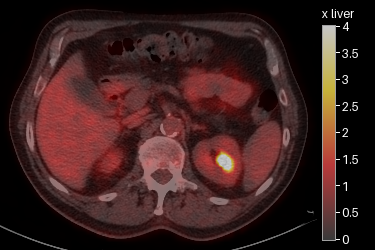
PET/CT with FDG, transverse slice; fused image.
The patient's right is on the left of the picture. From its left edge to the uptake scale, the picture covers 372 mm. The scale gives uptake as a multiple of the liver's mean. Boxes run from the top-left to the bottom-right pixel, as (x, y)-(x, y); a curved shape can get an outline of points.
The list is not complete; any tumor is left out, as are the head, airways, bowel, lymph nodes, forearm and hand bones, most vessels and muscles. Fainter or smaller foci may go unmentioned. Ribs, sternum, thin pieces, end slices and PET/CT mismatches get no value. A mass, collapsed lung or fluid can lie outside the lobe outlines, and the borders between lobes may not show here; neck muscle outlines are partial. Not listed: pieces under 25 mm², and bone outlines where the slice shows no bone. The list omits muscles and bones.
Abdomen.
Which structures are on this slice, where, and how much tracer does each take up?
[{"structure": "left adrenal gland", "location": "(190, 123)-(203, 129)"}, {"structure": "right adrenal gland", "location": "(124, 131)-(130, 133)"}, {"structure": "gallbladder", "location": "(73, 76)-(101, 106)", "uptake": "mean uptake 0.3 times the liver's"}, {"structure": "left kidney", "location": "(192, 135)-(240, 184)", "uptake": "mean uptake 1.3 times the liver's"}, {"structure": "right kidney", "location": "(102, 153)-(119, 171)"}, {"structure": "liver", "location": "(36, 52)-(119, 189)", "uptake": "mean uptake on this slice 1.0 times the whole liver's mean"}, {"structure": "pancreas", "location": "(124, 79)-(153, 110) and (210, 114)-(224, 129) and (192, 106)-(204, 113)", "uptake": "mean uptake 0.5 times the liver's"}, {"structure": "spleen", "location": "(242, 121)-(280, 190)", "uptake": "mean uptake 0.7 times the liver's"}, {"structure": "stomach", "location": "(109, 74)-(140, 88)"}, {"structure": "aorta", "location": "(160, 116)-(181, 134)", "uptake": "mean uptake 0.7 times the liver's"}, {"structure": "inferior vena cava", "location": "(128, 117)-(144, 128)"}, {"structure": "portal and splenic vein", "location": "(158, 85)-(180, 98) and (136, 99)-(145, 107)"}]
Increased uptake in or close to the left kidney lies at (216, 151)-(233, 172); peak above 4 times the liver's mean, the top of the scale.